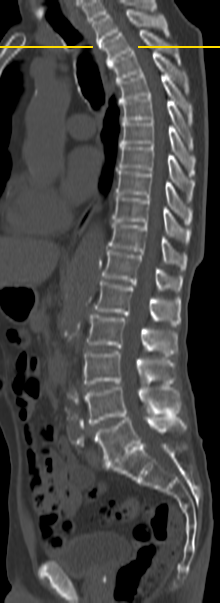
The yellow line on this side view shows where the following axial slice lies.
The line crosses the T3 vertebral body.
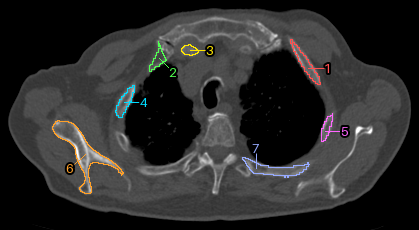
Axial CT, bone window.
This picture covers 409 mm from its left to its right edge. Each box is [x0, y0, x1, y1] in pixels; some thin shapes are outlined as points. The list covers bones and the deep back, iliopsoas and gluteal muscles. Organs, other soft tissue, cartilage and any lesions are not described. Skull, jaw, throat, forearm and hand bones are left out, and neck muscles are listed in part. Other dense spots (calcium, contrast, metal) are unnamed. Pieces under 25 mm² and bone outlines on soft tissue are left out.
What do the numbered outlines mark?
1: left 2nd rib
2: right 1st rib
3: right clavicle
4: right 2nd rib
5: left 3rd rib
6: right scapula
7: left 4th rib
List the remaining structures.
T3 vertebra: [203, 113, 234, 146] and [210, 162, 231, 193]
Part of T4: [184, 153, 212, 175] and [236, 164, 249, 175] and [224, 153, 235, 161]
Right 3rd rib: [116, 132, 128, 151]
Right 4th rib: outline 198,141 200,149 197,155 183,170 144,174 138,169 146,165 157,167 174,164 192,152
Sternum: [184, 16, 249, 42]
Left clavicle: [241, 45, 249, 51]
Left scapula: outline 357,126 371,126 372,131 357,139 352,153 333,174 334,184 343,191 333,197 324,184 313,183 297,194 300,182 318,178 321,174 324,177 348,154
Left deep back muscles: [224, 170, 251, 189]
Right deep back muscles: [183, 169, 212, 189]